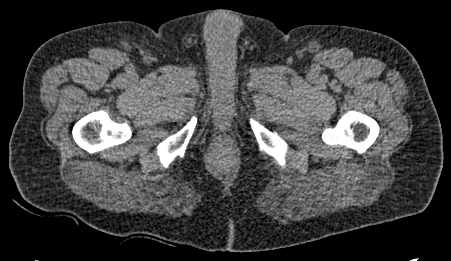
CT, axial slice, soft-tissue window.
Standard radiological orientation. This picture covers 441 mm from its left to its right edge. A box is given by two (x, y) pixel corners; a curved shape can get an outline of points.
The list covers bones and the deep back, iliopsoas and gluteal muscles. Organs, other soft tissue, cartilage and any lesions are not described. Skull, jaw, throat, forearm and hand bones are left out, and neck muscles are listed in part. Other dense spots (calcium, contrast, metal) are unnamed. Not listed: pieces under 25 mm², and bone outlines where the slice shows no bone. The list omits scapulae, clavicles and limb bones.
The slice passes through the pelvis.
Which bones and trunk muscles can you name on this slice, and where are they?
| Structure | Location |
|---|---|
| left pelvic bone | (251, 118)-(287, 163) |
| right pelvic bone | (157, 117)-(196, 167) |
| left gluteus maximus | (261, 164)-(386, 219) |
| right gluteus maximus | (67, 164)-(197, 214) |